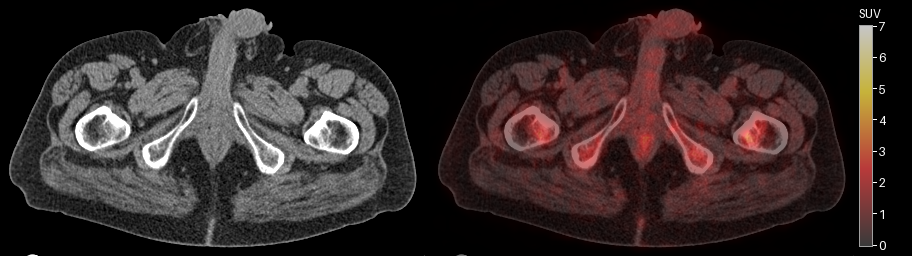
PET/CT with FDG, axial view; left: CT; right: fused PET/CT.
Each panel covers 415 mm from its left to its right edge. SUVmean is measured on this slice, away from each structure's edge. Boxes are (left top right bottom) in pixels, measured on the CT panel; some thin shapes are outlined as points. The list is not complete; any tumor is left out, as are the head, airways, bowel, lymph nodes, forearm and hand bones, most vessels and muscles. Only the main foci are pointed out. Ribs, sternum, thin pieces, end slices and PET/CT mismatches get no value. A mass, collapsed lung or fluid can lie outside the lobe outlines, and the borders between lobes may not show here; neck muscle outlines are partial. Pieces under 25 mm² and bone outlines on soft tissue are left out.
The slice passes through the pelvis.
[{"structure": "left gluteus maximus", "location": "(236 164 379 222)", "uptake": "SUVmean 0.6"}, {"structure": "right gluteus maximus", "location": "(47 160 191 214)", "uptake": "SUVmean 0.6"}, {"structure": "left inferior pubic (ischiopubic) ramus and ischium", "location": "outline 234,102 243,108 250,128 259,138 284,155 284,161 275,173 263,173 257,165 253,148 234,118", "uptake": "SUVmean 1.9"}, {"structure": "right inferior pubic (ischiopubic) ramus and ischium", "location": "outline 193,97 196,99 193,118 176,135 166,162 160,168 150,167 142,156 142,149 181,122", "uptake": "SUVmean 1.9"}, {"structure": "left femur", "location": "(305 111 359 154)", "uptake": "SUVmean 1.5"}, {"structure": "right femur", "location": "(75 106 129 151)", "uptake": "SUVmean 1.4"}]